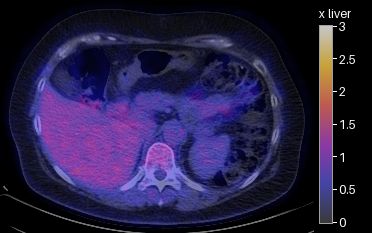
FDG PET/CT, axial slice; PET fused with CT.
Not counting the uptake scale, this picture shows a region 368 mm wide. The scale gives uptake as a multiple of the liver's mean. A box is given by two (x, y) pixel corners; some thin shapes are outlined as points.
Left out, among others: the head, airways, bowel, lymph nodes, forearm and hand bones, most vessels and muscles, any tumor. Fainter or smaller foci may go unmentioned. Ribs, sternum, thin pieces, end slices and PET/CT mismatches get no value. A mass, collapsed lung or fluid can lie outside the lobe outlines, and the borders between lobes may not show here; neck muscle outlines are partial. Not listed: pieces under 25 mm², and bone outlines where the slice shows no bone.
The slice passes through the abdomen.
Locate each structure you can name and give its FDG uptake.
The gallbladder is at (55, 71)-(72, 95). Liver, (40, 84)-(151, 187), mean uptake on this slice 1.1 times the whole liver's mean. The pancreas is at outline (152, 91) (194, 101) (198, 122) (211, 125) (212, 133) (195, 133) (185, 108) (180, 104) (168, 104) (151, 111) (132, 110) (137, 94), mean uptake 0.7 times the liver's. Spleen, (189, 134)-(229, 178), mean uptake 0.7 times the liver's. The stomach is at (118, 50)-(194, 88), mean uptake 0.2 times the liver's. Aorta, (163, 121)-(186, 145), mean uptake 0.8 times the liver's. Inferior vena cava: (136, 123)-(156, 139). Portal and splenic vein: (127, 110)-(144, 119) and (173, 105)-(185, 119). Left deep back muscles (164, 188)-(211, 209): mean uptake 0.4 times the liver's. Right deep back muscles (108, 188)-(156, 206): mean uptake 0.6 times the liver's. Vertebra, (138, 143)-(180, 189), mean uptake 1.1 times the liver's. Right ribs at (57, 49)-(64, 57) and (37, 79)-(44, 91) and (35, 116)-(40, 134) and (54, 166)-(73, 184) and (121, 181)-(132, 189). Left ribs at (254, 61)-(266, 74) and (271, 95)-(276, 106) and (272, 129)-(278, 143) and (240, 173)-(257, 188) and (186, 179)-(203, 190).